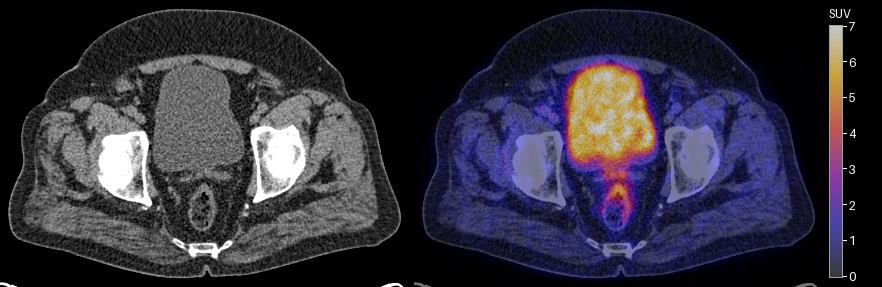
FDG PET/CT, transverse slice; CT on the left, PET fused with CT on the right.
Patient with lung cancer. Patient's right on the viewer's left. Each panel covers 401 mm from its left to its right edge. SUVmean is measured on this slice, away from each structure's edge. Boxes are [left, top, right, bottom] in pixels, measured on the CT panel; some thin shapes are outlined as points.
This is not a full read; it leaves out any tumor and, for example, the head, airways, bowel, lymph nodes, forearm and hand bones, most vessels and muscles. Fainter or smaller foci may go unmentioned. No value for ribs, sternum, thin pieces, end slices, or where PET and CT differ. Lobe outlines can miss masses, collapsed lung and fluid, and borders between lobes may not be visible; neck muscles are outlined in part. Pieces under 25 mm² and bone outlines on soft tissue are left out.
Pelvis.
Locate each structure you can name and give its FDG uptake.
The urinary bladder is at [154, 68, 242, 171], peak above SUV 7, the top of the scale. The left external iliac or femoral artery is at [257, 103, 267, 113]. The right external iliac or femoral artery is at [125, 106, 136, 116]. Left external iliac or femoral vein: [249, 110, 259, 123]. Right external iliac or femoral vein: [134, 112, 145, 123]. Left gluteus maximus, [228, 187, 375, 260], SUVmean 0.8. Right gluteus maximus, [31, 201, 175, 262], SUVmean 0.7. Left gluteus medius [316, 129, 361, 194]: SUVmean 1.0. Right gluteus medius, [40, 141, 75, 197], SUVmean 0.9. Left gluteus minimus, [302, 123, 333, 183], SUVmean 1.0. The right gluteus minimus is at [69, 154, 101, 191], SUVmean 1.1. Left iliopsoas [263, 97, 312, 125]: SUVmean 1.0. The right iliopsoas is at [89, 104, 133, 133], SUVmean 0.8. The left ilium and acetabulum are at [251, 126, 304, 202], SUVmean 0.6. Right ilium and acetabulum, [99, 130, 150, 205], SUVmean 0.6. Sacrum, [188, 241, 232, 257] and [173, 238, 185, 248], SUVmean 0.6. The left femur is at [282, 151, 290, 160]. Right femur [96, 150, 129, 177]: SUVmean 0.5.
Further areas of uptake in the abdomen or pelvis: [197, 184, 211, 196]; peak SUV 5.3 in this picture.